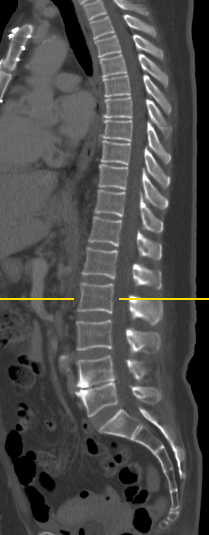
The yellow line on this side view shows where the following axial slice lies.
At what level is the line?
The line crosses the L2 vertebral body.
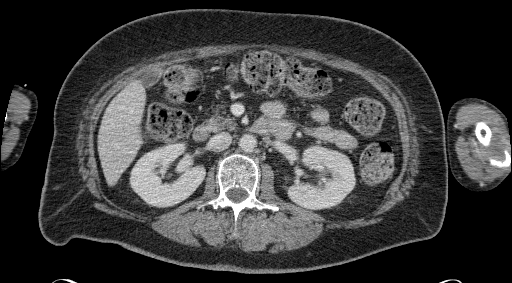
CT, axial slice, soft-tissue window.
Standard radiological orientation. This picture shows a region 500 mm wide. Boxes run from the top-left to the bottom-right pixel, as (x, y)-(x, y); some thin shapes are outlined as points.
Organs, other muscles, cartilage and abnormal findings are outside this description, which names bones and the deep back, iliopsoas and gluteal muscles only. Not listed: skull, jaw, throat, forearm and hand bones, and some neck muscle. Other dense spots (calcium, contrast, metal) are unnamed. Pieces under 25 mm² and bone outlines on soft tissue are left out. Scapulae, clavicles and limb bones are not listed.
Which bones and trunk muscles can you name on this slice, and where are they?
| Structure | Location |
|---|---|
| L2 vertebra | outline (235, 154) (248, 157) (256, 165) (254, 198) (276, 206) (277, 210) (246, 205) (237, 212) (235, 219) (231, 205) (215, 208) (209, 202) (220, 196) (218, 169) (221, 162) |
| left deep back muscles | (240, 211)-(314, 250) |
| right deep back muscles | (160, 211)-(231, 244) |
| left psoas | (260, 165)-(274, 198) |
| right psoas | (204, 168)-(214, 196) |